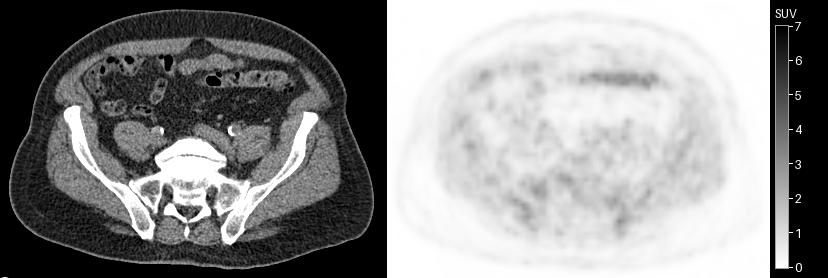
PET/CT with FDG, axial slice; CT on the left, PET in inverted gray scale on the right.
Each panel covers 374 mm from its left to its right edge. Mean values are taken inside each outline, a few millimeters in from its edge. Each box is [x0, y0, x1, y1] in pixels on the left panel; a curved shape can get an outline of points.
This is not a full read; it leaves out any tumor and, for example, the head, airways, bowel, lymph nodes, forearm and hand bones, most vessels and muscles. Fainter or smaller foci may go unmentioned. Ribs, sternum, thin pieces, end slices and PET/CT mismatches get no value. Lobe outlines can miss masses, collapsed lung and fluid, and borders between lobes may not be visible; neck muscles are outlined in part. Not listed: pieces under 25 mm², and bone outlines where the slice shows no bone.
Pelvis.
Anatomy and uptake:
Left iliac artery: [228, 124, 240, 136]
Right iliac artery: [151, 126, 163, 134]
Left iliac vein: [196, 124, 234, 159]; SUVmean 1.2
Right iliac vein: [151, 134, 164, 146]
Left deep back muscles: [193, 220, 217, 243]; SUVmean 0.8
Right deep back muscles: [158, 217, 181, 242]; SUVmean 1.0
Left gluteus maximus: [250, 226, 280, 239]
Right gluteus maximus: [104, 223, 129, 234]
Left gluteus medius: outline 322,132 329,134 334,143 337,157 334,188 297,210 253,225 250,218 256,209 278,187 305,168; SUVmean 1.1
Right gluteus medius: outline 50,144 60,146 91,181 121,201 127,216 124,219 110,216 95,206 74,199 54,185 47,173; SUVmean 1.0
Left gluteus minimus: [308, 127, 315, 148]
Right gluteus minimus: [62, 126, 73, 156]
Left iliopsoas: [235, 110, 301, 180]; SUVmean 1.1
Right psoas: [114, 123, 149, 157]; SUVmean 0.9
Right iliacus: outline 88,120 97,126 98,140 103,148 126,170 121,179 105,173 91,154 85,136; SUVmean 1.1
Left ilium: outline 304,112 314,112 317,120 304,137 300,163 258,201 234,242 225,243 222,224 247,196 250,187 266,183 284,165 301,133; SUVmean 1.8
Right ilium: outline 71,106 80,107 78,114 84,136 97,165 111,180 126,184 154,221 150,239 144,239 135,230 130,212 121,198 94,176 74,151 73,134 64,116 65,110; SUVmean 1.7
Sacrum: [130, 157, 246, 223]; SUVmean 1.6
Vertebra: [156, 140, 224, 159]; SUVmean 0.9